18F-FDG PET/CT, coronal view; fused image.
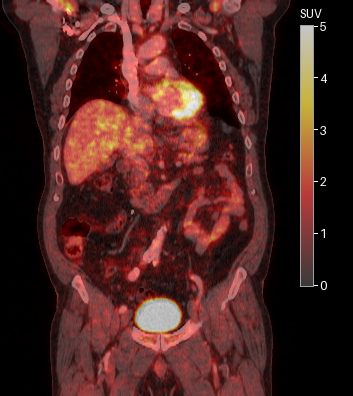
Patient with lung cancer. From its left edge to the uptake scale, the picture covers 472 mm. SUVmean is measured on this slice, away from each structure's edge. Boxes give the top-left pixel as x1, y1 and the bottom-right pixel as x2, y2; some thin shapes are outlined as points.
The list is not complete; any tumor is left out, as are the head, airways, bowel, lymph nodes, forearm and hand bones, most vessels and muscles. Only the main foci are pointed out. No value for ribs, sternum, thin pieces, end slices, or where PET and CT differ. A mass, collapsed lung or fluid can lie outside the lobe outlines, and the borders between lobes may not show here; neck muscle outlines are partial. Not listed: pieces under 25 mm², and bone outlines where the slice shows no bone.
The plane lies in the middle of the trunk.
| Structure | Location | Uptake |
|---|---|---|
| urinary bladder | x1=139 y1=302 x2=178 y2=333 | peak above SUV 5, the top of the scale |
| gallbladder | x1=97 y1=158 x2=114 y2=172 | - |
| liver | x1=64 y1=99 x2=152 y2=185 | SUVmean 2.2 |
| right lower lobe | x1=68 y1=101 x2=85 y2=117 and x1=109 y1=98 x2=118 y2=102 | - |
| right middle lobe | x1=70 y1=81 x2=123 y2=104 | SUVmean 0.5 |
| left upper lobe | outline 176,30 193,34 200,39 205,48 212,54 212,59 223,77 224,87 228,94 230,108 237,127 227,123 221,115 214,115 209,112 206,94 197,83 192,82 185,76 176,47 173,44 172,34 | SUVmean 0.6 |
| right upper lobe | x1=73 y1=34 x2=121 y2=83 | SUVmean 0.5 |
| pancreas | x1=129 y1=165 x2=152 y2=196 and x1=178 y1=154 x2=202 y2=164 | SUVmean 1.4 |
| stomach | x1=172 y1=129 x2=208 y2=153 | SUVmean 1.8 |
| left thyroid lobe | x1=147 y1=0 x2=162 y2=22 | SUVmean 1.5 |
| right thyroid lobe | x1=129 y1=0 x2=141 y2=22 | SUVmean 1.6 |
| myocardium | x1=169 y1=84 x2=203 y2=125 | SUVmean 3.5 |
| left atrium | x1=147 y1=84 x2=175 y2=115 | SUVmean 2.0 |
| right atrium | x1=127 y1=90 x2=152 y2=117 | SUVmean 1.2 |
| left ventricle | x1=170 y1=90 x2=193 y2=117 | SUVmean 3.5 |
| aorta | x1=138 y1=38 x2=163 y2=59 and x1=149 y1=227 x2=163 y2=250 | SUVmean 1.7 |
| left iliac artery | x1=191 y1=274 x2=201 y2=307 | - |
| left common iliac artery | x1=152 y1=251 x2=158 y2=264 | - |
| right iliac artery | x1=128 y1=267 x2=139 y2=281 and x1=118 y1=304 x2=125 y2=312 | SUVmean 1.7 |
| right common iliac artery | x1=142 y1=251 x2=153 y2=264 | SUVmean 1.4 |
| left iliac or femoral vein | x1=187 y1=298 x2=195 y2=320 | SUVmean 0.8 |
| right external iliac or femoral vein | x1=120 y1=310 x2=130 y2=327 | SUVmean 1.2 |
| inferior vena cava | x1=133 y1=114 x2=150 y2=132 | SUVmean 1.7 |
| portal and splenic vein | outline 123,150 128,150 129,152 139,156 146,163 147,168 133,162 123,153 and x1=175 y1=161 x2=180 y2=166 | SUVmean 1.3 |
| pulmonary artery | x1=144 y1=56 x2=166 y2=74 | SUVmean 1.6 |
| left gluteus medius | x1=248 y1=300 x2=252 y2=309 | - |
| left gluteus minimus | x1=235 y1=283 x2=245 y2=311 | - |
| left iliopsoas | x1=199 y1=270 x2=233 y2=352 | SUVmean 0.8 |
| right iliopsoas | x1=87 y1=285 x2=116 y2=352 | SUVmean 1.0 |
| left pubic bone | x1=161 y1=321 x2=195 y2=350 | SUVmean 1.8 |
| left ilium | x1=228 y1=267 x2=245 y2=297 and x1=222 y1=302 x2=224 y2=307 | SUVmean 1.2 |
| right pubic bone | x1=133 y1=328 x2=158 y2=350 | SUVmean 1.9 |
| right ilium | x1=72 y1=274 x2=87 y2=301 | SUVmean 1.4 |
| left clavicle | x1=178 y1=4 x2=188 y2=12 | - |
| right clavicle | x1=101 y1=4 x2=113 y2=14 | SUVmean 0.5 |
| left humerus | x1=223 y1=0 x2=240 y2=12 | SUVmean 0.9 |
| right humerus | x1=46 y1=0 x2=62 y2=12 | - |
| right ribs | x1=103 y1=24 x2=114 y2=31 and x1=87 y1=34 x2=94 y2=40 and x1=76 y1=49 x2=83 y2=57 and x1=70 y1=66 x2=76 y2=74 and x1=65 y1=79 x2=70 y2=89 and x1=63 y1=96 x2=69 y2=106 and x1=58 y1=116 x2=64 y2=128 and x1=54 y1=146 x2=58 y2=160 and x1=56 y1=173 x2=62 y2=183 and x1=53 y1=193 x2=57 y2=200 | - |
| left ribs | x1=178 y1=23 x2=190 y2=29 and x1=198 y1=32 x2=205 y2=40 and x1=213 y1=47 x2=219 y2=55 and x1=219 y1=62 x2=224 y2=70 and x1=225 y1=77 x2=230 y2=85 and x1=232 y1=92 x2=238 y2=104 and x1=238 y1=111 x2=243 y2=123 and x1=245 y1=137 x2=250 y2=149 and x1=245 y1=165 x2=251 y2=175 and x1=251 y1=190 x2=254 y2=192 | - |
A focus of increased uptake lies in the right arm or shoulder, at x1=59 y1=0 x2=72 y2=10; peak SUV 4.1 in this picture.